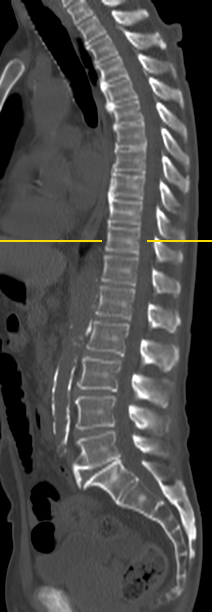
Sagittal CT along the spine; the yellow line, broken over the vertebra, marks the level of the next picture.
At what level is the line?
The line crosses the T11 vertebral body.
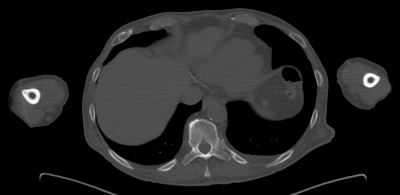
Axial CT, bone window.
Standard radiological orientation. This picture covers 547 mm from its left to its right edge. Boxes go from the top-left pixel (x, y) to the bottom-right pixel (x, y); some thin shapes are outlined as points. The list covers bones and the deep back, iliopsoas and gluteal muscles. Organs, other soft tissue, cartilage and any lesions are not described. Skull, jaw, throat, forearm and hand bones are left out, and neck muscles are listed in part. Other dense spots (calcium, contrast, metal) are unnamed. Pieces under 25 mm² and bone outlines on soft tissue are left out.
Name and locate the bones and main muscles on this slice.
Part of T10: (205, 167) to (209, 176). The T11 vertebra is at (181, 119) to (230, 164). Left 7th rib at (290, 33) to (304, 47). The left 8th rib is at (314, 71) to (321, 85). The left 9th rib is at (310, 109) to (316, 128). Left 10th rib at (266, 150) to (292, 166). Left 11th rib at (219, 140) to (246, 163). The right 7th rib is at (111, 32) to (125, 46). The right 8th rib is at (93, 67) to (99, 81). Right 9th rib at (89, 104) to (94, 121). The right 10th rib is at (109, 150) to (133, 168). The right 11th rib is at (158, 158) to (176, 170). Left humerus: (362, 72) to (379, 87). Right humerus at (21, 88) to (40, 104). Left deep back muscles: (210, 161) to (247, 175). The right deep back muscles are at (169, 161) to (202, 177).